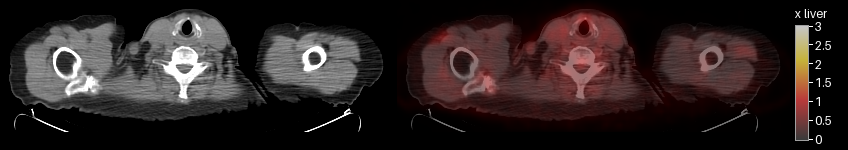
PET/CT with FDG, axial view; CT on the left, PET fused with CT on the right.
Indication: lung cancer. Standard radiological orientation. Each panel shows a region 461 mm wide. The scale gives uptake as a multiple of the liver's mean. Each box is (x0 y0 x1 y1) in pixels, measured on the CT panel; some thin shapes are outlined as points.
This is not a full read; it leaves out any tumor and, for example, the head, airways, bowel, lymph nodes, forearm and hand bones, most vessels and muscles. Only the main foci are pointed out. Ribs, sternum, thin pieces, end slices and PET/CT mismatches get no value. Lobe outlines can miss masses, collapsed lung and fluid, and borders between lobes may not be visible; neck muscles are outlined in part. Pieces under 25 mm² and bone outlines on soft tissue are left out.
Lower neck.
Anatomy and uptake:
Left deep back muscles (part): (190 78 209 97); mean uptake 0.4 times the liver's
Right deep back muscles (part): (156 75 176 96); mean uptake 0.4 times the liver's
Right clavicle: (87 77 97 89)
Left humerus: (303 46 325 71); mean uptake 0.3 times the liver's
Right humerus: (53 47 80 80); mean uptake 0.2 times the liver's
Right scapula: (66 74 88 93)
Cervical vertebrae (parts of two levels): (173 47 203 61) and outline 173,55 184,62 196,59 197,63 206,62 210,65 187,84 185,97 180,96 181,85 176,78 167,73 162,65 153,62 170,62